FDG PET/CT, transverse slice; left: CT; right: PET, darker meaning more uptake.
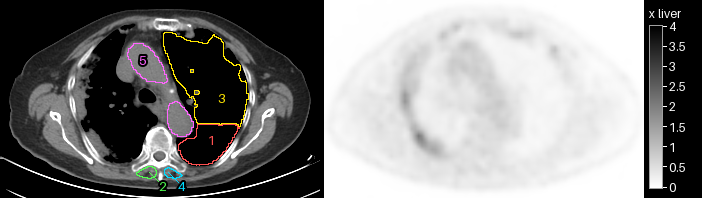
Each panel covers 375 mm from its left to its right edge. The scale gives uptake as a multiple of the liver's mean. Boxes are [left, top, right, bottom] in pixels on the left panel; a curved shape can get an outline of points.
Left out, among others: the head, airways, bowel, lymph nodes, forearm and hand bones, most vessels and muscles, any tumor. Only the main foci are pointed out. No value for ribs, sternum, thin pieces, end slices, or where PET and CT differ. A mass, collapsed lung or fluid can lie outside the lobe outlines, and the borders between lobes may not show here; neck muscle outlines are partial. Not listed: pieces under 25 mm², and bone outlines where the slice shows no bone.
The slice passes through the chest.
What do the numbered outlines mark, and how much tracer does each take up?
1: lower lobe of the left lung, about 0.2 x liver
2: right paraspinal muscles
3: upper lobe of the left lung, about 0.2 x liver
4: left paraspinal muscles
5: aorta, about 0.7 x liver
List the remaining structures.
Left scapula: [231, 108, 273, 157]
Right scapula: outline 51,112 59,114 66,138 79,151 90,157 92,159 91,163 64,139 61,126 51,117
Sternum: [153, 18, 179, 30]
Vertebrae (parts of two levels): [147, 127, 170, 139] and [132, 137, 184, 171] and [158, 173, 161, 179]
Right ribs: [78, 49, 91, 66] and [68, 77, 73, 89] and [70, 98, 75, 117] and [83, 136, 101, 162] and [138, 146, 146, 160]
Left ribs: [243, 66, 250, 82] and [250, 91, 254, 104] and [243, 110, 249, 127] and [215, 140, 237, 166] and [171, 149, 181, 160]
Focal uptake in the chest, right of the midline, next to a right rib, at [91, 131, 102, 146]: up to 2.0 x liver. There is a focus of increased uptake in the chest, right of the midline (up to 1.6 x liver), at [79, 92, 83, 104].